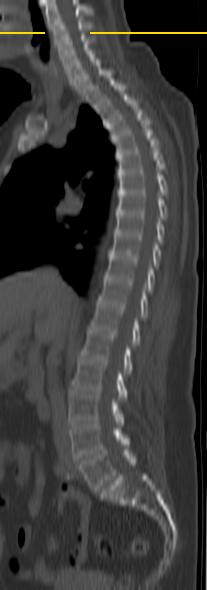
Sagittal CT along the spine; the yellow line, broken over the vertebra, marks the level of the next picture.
The line crosses the C3 vertebral body.
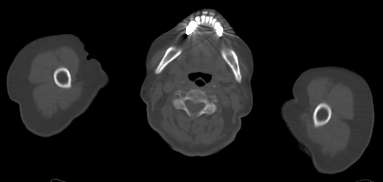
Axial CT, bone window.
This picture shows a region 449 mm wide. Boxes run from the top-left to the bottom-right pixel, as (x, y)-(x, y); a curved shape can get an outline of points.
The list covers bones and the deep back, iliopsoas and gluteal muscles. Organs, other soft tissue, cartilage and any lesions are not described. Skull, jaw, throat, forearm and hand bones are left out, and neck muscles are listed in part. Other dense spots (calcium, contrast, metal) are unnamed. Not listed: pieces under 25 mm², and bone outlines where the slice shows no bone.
Anatomy:
C3: (174, 89)-(216, 118)
Left humerus: (313, 102)-(331, 127)
Right humerus: (53, 66)-(71, 88)